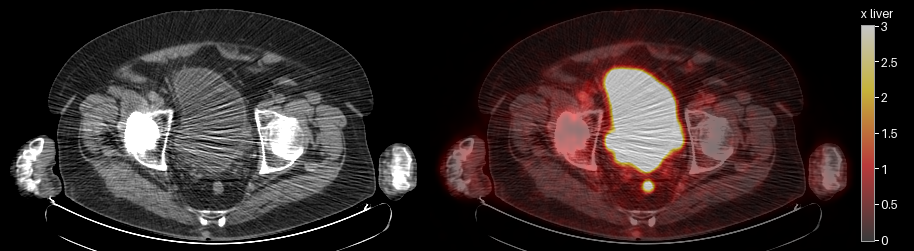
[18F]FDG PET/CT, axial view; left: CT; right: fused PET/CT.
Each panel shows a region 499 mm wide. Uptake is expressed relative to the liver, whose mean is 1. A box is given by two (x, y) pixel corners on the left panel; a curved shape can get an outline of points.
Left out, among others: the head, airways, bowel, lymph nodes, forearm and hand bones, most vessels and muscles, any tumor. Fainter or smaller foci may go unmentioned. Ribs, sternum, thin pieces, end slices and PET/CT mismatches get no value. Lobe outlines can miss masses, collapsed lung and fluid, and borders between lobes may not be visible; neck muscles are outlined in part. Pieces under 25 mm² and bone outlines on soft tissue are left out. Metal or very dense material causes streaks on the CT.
Pelvic level.
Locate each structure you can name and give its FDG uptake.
[{"structure": "bladder", "location": "(174, 68)-(249, 136)", "uptake": "peak above the display maximum of 3 x liver"}, {"structure": "left external iliac or femoral artery", "location": "(274, 94)-(284, 103)"}, {"structure": "right external iliac or femoral artery", "location": "(148, 91)-(156, 100)"}, {"structure": "left external iliac or femoral vein", "location": "(258, 100)-(272, 109)"}, {"structure": "right external iliac or femoral vein", "location": "(155, 97)-(163, 106)"}, {"structure": "left gluteus maximus", "location": "(233, 168)-(334, 220)", "uptake": "about 0.3 x liver"}, {"structure": "right gluteus maximus", "location": "(97, 160)-(189, 222)", "uptake": "about 0.3 x liver"}, {"structure": "left gluteus medius", "location": "(311, 134)-(337, 168)"}, {"structure": "right gluteus medius", "location": "(81, 109)-(113, 156)", "uptake": "about 0.3 x liver"}, {"structure": "left gluteus minimus", "location": "(307, 121)-(321, 155)"}, {"structure": "right gluteus minimus", "location": "(107, 110)-(114, 129)"}, {"structure": "left iliopsoas muscle", "location": "(279, 99)-(310, 115)", "uptake": "about 0.3 x liver"}, {"structure": "right iliopsoas muscle", "location": "(120, 91)-(152, 112)", "uptake": "about 0.5 x liver"}, {"structure": "left iliac bone and acetabulum", "location": "(255, 109)-(302, 173)", "uptake": "about 0.4 x liver"}, {"structure": "right pelvic bone", "location": "(125, 110)-(171, 170)", "uptake": "about 0.6 x liver"}, {"structure": "sacrum", "location": "(189, 209)-(228, 225)"}, {"structure": "left femur", "location": "(269, 121)-(303, 156)", "uptake": "about 0.2 x liver"}, {"structure": "right femur", "location": "(132, 129)-(143, 137)"}]
Increased uptake in or close to the bladder lies at (174, 68)-(253, 165); peak above the display maximum of 3 x liver.
There is increased uptake outside the named organs at (213, 181)-(223, 190) (peak above the display maximum of 3 x liver). Uptake is also increased at (200, 160)-(227, 172) (peak above the display maximum of 3 x liver).